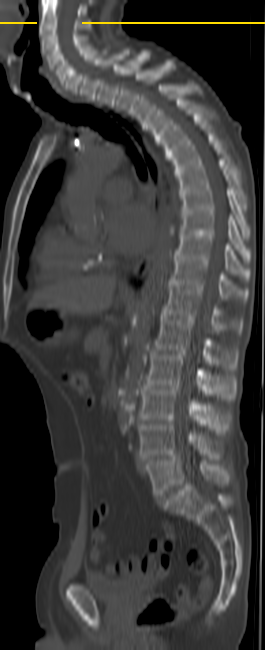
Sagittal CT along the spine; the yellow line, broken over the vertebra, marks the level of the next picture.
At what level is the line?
The line crosses the C2 vertebral body.
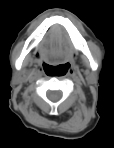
Axial CT, soft-tissue window.
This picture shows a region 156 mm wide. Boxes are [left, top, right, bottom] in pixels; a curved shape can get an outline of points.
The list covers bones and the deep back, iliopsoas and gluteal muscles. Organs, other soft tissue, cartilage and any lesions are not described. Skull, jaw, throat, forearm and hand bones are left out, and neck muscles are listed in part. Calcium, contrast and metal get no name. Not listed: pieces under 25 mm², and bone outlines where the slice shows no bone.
The C2 vertebra is at [36, 78, 72, 114].